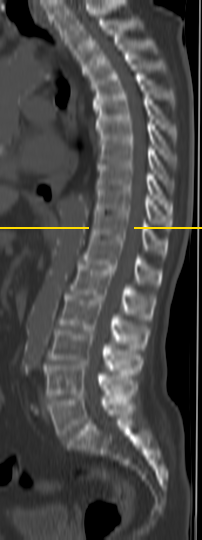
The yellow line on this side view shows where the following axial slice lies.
The line runs through the body of T11.
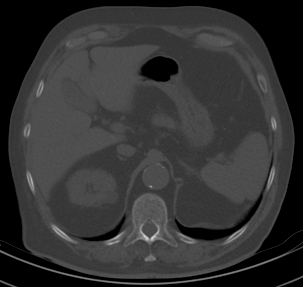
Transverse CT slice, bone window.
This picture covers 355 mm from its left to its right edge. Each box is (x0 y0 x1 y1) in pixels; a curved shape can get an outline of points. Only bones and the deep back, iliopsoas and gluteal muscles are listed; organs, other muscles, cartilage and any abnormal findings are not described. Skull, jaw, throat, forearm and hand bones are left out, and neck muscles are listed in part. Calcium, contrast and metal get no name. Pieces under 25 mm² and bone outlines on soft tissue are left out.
The part of T10 is at (145 255 154 260). The T11 vertebra is at (124 194 176 246). Left 7th rib at (258 77 266 91). Left 8th rib at (271 117 276 130). Left 9th rib: (266 166 274 189). The left 10th rib is at (223 225 247 244). Left 11th rib: (179 234 197 243). Right 7th rib at (36 80 43 96). Right 8th rib: (24 123 29 137). Right 9th rib at (26 171 34 193). Right 10th rib: (51 224 76 243). The right 11th rib is at (103 233 123 244). Left deep back muscles: (156 245 202 263). Right deep back muscles at (94 244 144 261).